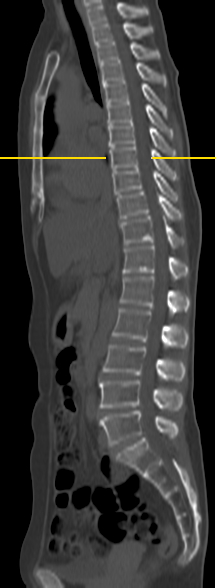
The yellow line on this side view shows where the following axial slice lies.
Level: T8.
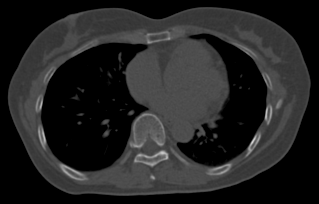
CT, axial slice, bone window.
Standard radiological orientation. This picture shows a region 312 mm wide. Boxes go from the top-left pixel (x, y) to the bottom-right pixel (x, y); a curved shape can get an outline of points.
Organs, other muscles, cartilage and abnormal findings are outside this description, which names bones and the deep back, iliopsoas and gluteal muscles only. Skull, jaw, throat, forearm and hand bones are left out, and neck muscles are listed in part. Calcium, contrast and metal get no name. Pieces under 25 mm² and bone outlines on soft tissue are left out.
Anatomy:
- T8 vertebra: (132, 114) to (164, 148) and (134, 152) to (168, 165)
- Left 4th rib: (237, 45) to (257, 58)
- Left 5th rib: (262, 73) to (272, 89)
- Left 6th rib: (265, 105) to (270, 124)
- Left 7th rib: (245, 133) to (260, 157)
- Left 8th rib: (201, 164) to (230, 174)
- Left 9th rib: (171, 148) to (191, 166)
- Right 4th rib: (71, 42) to (93, 55)
- Right 5th rib: (44, 68) to (55, 83)
- Right 6th rib: (36, 95) to (43, 112)
- Right 7th rib: (39, 125) to (46, 151)
- Right 8th rib: (60, 164) to (87, 180)
- Right 9th rib: (120, 144) to (132, 164)
- Sternum: (146, 31) to (170, 42)
- Left deep back muscles: (157, 164) to (200, 183)
- Right deep back muscles: (114, 165) to (147, 184)